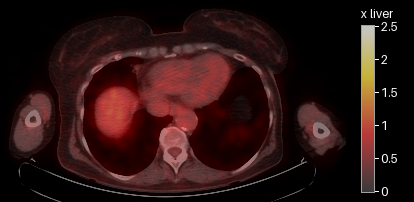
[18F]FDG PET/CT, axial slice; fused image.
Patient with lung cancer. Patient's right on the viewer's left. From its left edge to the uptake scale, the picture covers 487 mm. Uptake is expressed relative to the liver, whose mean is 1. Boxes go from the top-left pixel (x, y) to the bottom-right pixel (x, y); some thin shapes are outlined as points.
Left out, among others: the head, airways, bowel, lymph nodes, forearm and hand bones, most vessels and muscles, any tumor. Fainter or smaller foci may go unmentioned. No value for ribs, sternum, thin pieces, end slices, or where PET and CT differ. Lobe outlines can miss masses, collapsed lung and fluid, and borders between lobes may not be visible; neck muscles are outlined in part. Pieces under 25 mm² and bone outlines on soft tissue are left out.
Lower chest and upper abdomen.
Outlined structures:
Liver: (96, 89) to (130, 133); here 0.9 times the whole liver's mean
Left lower lobe: (189, 68) to (268, 169); mean uptake 0.2 times the liver's
Right lower lobe: (84, 100) to (171, 174); mean uptake 0.3 times the liver's
Right middle lobe: (85, 57) to (139, 102); mean uptake 0.3 times the liver's
Myocardium: outline (208, 53) (216, 53) (226, 61) (230, 71) (229, 78) (218, 96) (205, 104) (193, 105) (183, 99) (180, 89) (197, 61)
Right atrium: (141, 81) to (168, 101); mean uptake 0.6 times the liver's
Left ventricle: (191, 58) to (224, 96); mean uptake 0.6 times the liver's
Right ventricle: (151, 56) to (201, 93); mean uptake 0.6 times the liver's
Aorta: (175, 110) to (197, 129); mean uptake 0.7 times the liver's
Inferior vena cava: (148, 102) to (168, 116)
Left deep back muscles: (180, 164) to (216, 180); mean uptake 0.3 times the liver's
Right deep back muscles: (140, 165) to (172, 182); mean uptake 0.3 times the liver's
Left humerus: (313, 122) to (329, 138); mean uptake 0.2 times the liver's
Right humerus: (25, 110) to (40, 126); mean uptake 0.3 times the liver's
Sternum: (166, 54) to (173, 56)
Vertebrae (parts of two levels): (160, 127) to (187, 157) and (164, 157) to (186, 172)
Right ribs: (91, 65) to (101, 73) and (82, 82) to (87, 92) and (80, 107) to (83, 119) and (82, 137) to (89, 153) and (110, 172) to (133, 179)
Left ribs: (235, 54) to (245, 60) and (253, 66) to (260, 74) and (265, 87) to (269, 97) and (269, 112) to (272, 125) and (233, 152) to (257, 173)